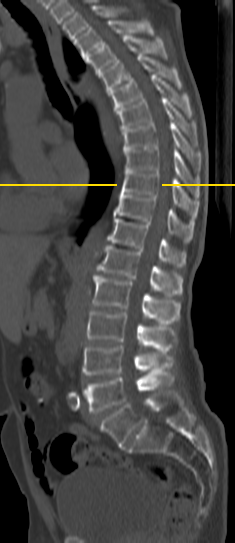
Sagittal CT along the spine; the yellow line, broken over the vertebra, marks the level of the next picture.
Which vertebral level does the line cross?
Level: T10.
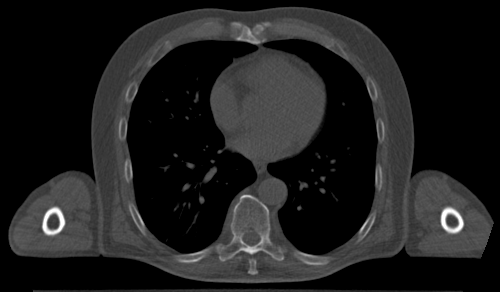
Axial CT, bone window.
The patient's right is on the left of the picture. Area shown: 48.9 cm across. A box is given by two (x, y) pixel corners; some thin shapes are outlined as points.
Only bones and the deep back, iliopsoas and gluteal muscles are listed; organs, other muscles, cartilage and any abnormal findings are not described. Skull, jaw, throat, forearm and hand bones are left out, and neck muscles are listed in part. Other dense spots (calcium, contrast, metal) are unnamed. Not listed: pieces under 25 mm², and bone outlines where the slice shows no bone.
Labeled structures:
- Part of T9: (249, 258)-(257, 274)
- T10 vertebra: (220, 195)-(283, 261)
- Left 5th rib: (335, 46)-(346, 57)
- Left 6th rib: (367, 78)-(377, 100)
- Left 7th rib: (377, 120)-(383, 142)
- Left 8th rib: (375, 165)-(380, 191)
- Left 9th rib: (357, 212)-(374, 242)
- Left 10th rib: (293, 251)-(326, 264)
- Right 5th rib: (149, 57)-(157, 65)
- Right 6th rib: (126, 83)-(137, 102)
- Right 7th rib: (119, 118)-(126, 140)
- Right 8th rib: (126, 160)-(132, 182)
- Right 9th rib: (129, 203)-(145, 234)
- Right 10th rib: (176, 248)-(211, 262) and (214, 244)-(223, 251)
- Sternum: (233, 24)-(259, 43)
- Left humerus: (440, 206)-(463, 234)
- Right humerus: (42, 206)-(65, 236)
- Left deep back muscles: (260, 257)-(297, 271)
- Right deep back muscles: (204, 257)-(245, 271)